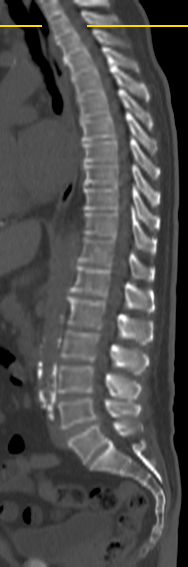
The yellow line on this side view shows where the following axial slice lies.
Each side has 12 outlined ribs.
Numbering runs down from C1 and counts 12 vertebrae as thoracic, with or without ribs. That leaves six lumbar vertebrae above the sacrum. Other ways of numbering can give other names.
The line runs through the body of T2.
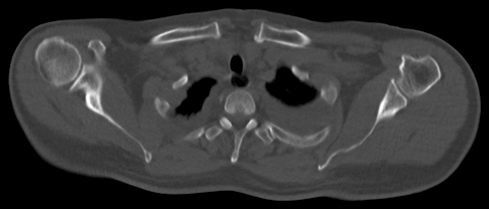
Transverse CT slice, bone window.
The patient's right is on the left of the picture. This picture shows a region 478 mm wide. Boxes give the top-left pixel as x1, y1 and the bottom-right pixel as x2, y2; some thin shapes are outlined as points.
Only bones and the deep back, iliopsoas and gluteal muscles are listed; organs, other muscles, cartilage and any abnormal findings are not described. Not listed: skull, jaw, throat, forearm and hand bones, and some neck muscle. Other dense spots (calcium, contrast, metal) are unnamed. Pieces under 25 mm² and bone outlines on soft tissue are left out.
The T2 vertebra is at x1=225 y1=90 x2=255 y2=114 and x1=231 y1=127 x2=252 y2=162 and x1=220 y1=123 x2=230 y2=128. The part of T3 is at x1=256 y1=129 x2=272 y2=143 and x1=207 y1=126 x2=221 y2=139 and x1=247 y1=120 x2=256 y2=126 and x1=220 y1=118 x2=230 y2=125. Left 1st rib: x1=291 y1=66 x2=307 y2=79. Left 2nd rib at x1=320 y1=86 x2=336 y2=103. Left 3rd rib: x1=263 y1=122 x2=329 y2=146. The right 1st rib is at x1=173 y1=75 x2=187 y2=88. Right 2nd rib: x1=156 y1=98 x2=169 y2=116. Right 3rd rib at x1=187 y1=127 x2=207 y2=139. Left clavicle at x1=255 y1=23 x2=311 y2=46. Right clavicle: x1=150 y1=22 x2=220 y2=45. Left humerus: x1=395 y1=54 x2=440 y2=98. Right humerus at x1=35 y1=37 x2=82 y2=87. Left scapula at outline 391,79 406,96 406,104 389,121 379,122 361,144 347,152 340,151 319,169 318,166 332,152 359,142 369,132. Right scapula: outline 92,40 99,40 104,47 103,106 151,153 148,161 135,140 84,105 81,91 69,91 83,63 94,59 94,52 88,46. The left deep back muscles are at x1=242 y1=135 x2=270 y2=163. Right deep back muscles: x1=202 y1=133 x2=232 y2=159.